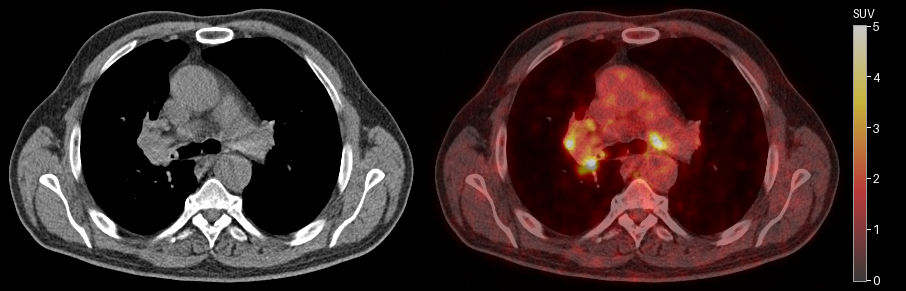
[18F]FDG PET/CT, axial view; CT on the left, PET fused with CT on the right.
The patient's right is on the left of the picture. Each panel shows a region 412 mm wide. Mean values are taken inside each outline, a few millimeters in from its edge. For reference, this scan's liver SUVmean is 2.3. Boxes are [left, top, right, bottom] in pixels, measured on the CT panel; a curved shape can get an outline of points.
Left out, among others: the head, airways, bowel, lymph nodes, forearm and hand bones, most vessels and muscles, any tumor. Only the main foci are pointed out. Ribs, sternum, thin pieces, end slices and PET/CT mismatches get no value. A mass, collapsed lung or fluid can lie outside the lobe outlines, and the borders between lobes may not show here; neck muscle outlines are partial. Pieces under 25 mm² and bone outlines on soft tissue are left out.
Thoracic level.
Left lower lobe, [244, 174, 325, 233], SUVmean 0.6, well below the liver. Right lower lobe, [81, 138, 195, 233], SUVmean 0.5, well below the liver. Right middle lobe [81, 74, 151, 146]: SUVmean 0.4, well below the liver. The left upper lobe is at [202, 38, 340, 202], SUVmean 0.4, well below the liver. Right upper lobe, [105, 40, 186, 119], SUVmean 0.4, well below the liver. Aorta, [175, 66, 218, 110] and [215, 154, 251, 190], SUVmean 1.7, below the liver. The pulmonary artery is at [218, 95, 264, 157], SUVmean 1.6, below the liver. Left deep back muscles, [216, 234, 255, 259], SUVmean 0.7. Right deep back muscles [170, 232, 206, 256]: SUVmean 0.7. Left scapula, outline 372,169 381,170 383,177 366,192 355,217 342,228 332,244 336,230 352,216 359,205 366,177, SUVmean 0.8. The right scapula is at outline 44,174 51,174 57,179 70,215 83,229 88,244 71,224 60,196 40,181 40,177, SUVmean 0.9. Sternum: [196, 27, 232, 43]. Vertebrae (parts of two levels) [191, 179, 233, 210] and [193, 216, 205, 224] and [216, 216, 230, 224] and outline 193,220 194,222 202,223 206,228 210,226 216,228 220,223 227,224 219,231 212,245 210,245 203,232 193,224 and [231, 228, 244, 239] and [180, 231, 187, 236]: SUVmean 1.5. Right ribs at [101, 41, 137, 73] and [70, 127, 80, 179] and outline 189,198 195,210 193,215 173,234 172,240 166,238 154,240 183,214 and [92, 211, 118, 237]. Left ribs at outline 307,58 325,75 334,89 340,101 337,110 329,92 316,76 and [338, 147, 351, 191] and outline 238,200 242,215 264,237 263,239 253,237 230,215 230,207 and outline 321,220 323,223 320,230 311,239 294,245 287,243 294,240 301,229.
Focal uptake in the chest, right of the midline, next to the right lower lobe, at [153, 156, 171, 172]: peak above SUV 5, the top of the scale. A focus of increased uptake lies in the chest, left of the midline, next to the pulmonary artery, at [223, 134, 236, 149]; peak above SUV 5, the top of the scale. Focal uptake in the chest, right of the midline, next to the right lower lobe, at [139, 133, 148, 149]: peak above SUV 5, the top of the scale.